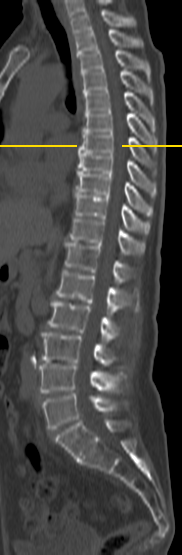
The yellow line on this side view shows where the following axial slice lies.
The slice is at T7.
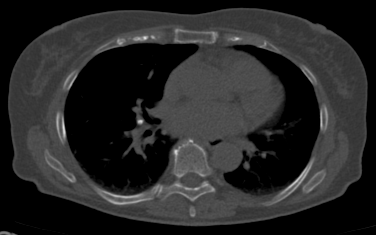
CT, axial slice, bone window.
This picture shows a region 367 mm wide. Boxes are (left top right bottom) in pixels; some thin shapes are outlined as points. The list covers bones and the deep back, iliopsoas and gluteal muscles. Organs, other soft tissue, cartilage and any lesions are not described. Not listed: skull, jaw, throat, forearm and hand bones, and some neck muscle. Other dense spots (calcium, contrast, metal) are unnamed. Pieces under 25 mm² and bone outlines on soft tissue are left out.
On this slice:
Part of T6: (189 205 194 215)
T7: (174 139 209 178) and (157 182 216 200)
Left rib 4: (260 41 280 52)
Left rib 5: (301 65 316 84)
Left rib 6: (320 105 326 132)
Left rib 7: outline 312,159 310,169 306,172 305,177 290,194 271,204 261,203 273,199 292,182 296,181
Right rib 4: (93 39 122 54)
Right rib 5: (63 72 77 91)
Right rib 6: (57 112 65 144)
Right rib 7: outline 158,184 161,184 158,191 148,200 122,204 107,200 95,189 112,195 133,196 148,192
Sternum: (176 29 211 43)
Left scapula: (302 170 324 192)
Right scapula: (45 151 74 181)
Left paraspinal muscles: (198 196 237 214)
Right paraspinal muscles: (152 196 186 215)